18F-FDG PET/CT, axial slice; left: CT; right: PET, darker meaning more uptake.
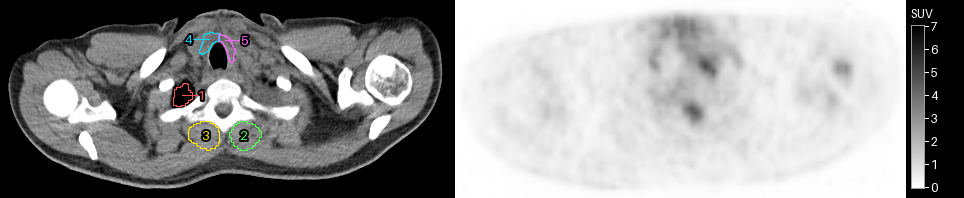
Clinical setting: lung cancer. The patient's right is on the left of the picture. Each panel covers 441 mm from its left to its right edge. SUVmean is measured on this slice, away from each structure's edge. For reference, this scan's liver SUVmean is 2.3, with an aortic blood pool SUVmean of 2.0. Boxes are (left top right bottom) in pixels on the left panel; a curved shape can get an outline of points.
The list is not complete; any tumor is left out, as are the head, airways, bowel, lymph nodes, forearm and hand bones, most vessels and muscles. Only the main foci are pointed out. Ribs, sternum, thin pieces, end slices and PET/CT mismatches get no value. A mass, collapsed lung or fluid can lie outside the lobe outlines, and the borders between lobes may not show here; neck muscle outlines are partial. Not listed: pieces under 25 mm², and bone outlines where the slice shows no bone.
Lower neck and top of the chest.
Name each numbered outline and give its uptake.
1: right upper lobe
2: left deep back muscles, SUVmean about 1.0
3: right deep back muscles, SUVmean about 0.8
4: right thyroid lobe
5: left thyroid lobe
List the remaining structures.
Left clavicle: (281 46 312 76); SUVmean about 0.5
Right clavicle: (140 49 165 78); SUVmean about 0.5
Left humerus: (365 55 411 104); SUVmean about 1.2
Right humerus: (43 79 79 117); SUVmean about 0.5
Left scapula: (338 70 375 108) and (369 115 390 138); SUVmean about 1.0
Right scapula: outline 80,96 94,107 106,101 114,111 113,118 90,127 95,158 79,141 85,125 65,118 76,108; SUVmean about 1.0
Vertebrae (parts of two levels): (207 80 240 99) and outline 212,100 211,108 220,120 228,119 234,111 232,100 236,100 244,111 251,112 254,119 238,119 226,130 209,119 187,121 192,112 200,111; SUVmean about 2.4
Right ribs: (160 80 173 89) and outline 202,95 205,97 203,103 194,107 187,114 172,120 163,119 162,115 166,112 188,106
Left ribs: (277 78 290 89) and (242 96 265 110) and (269 107 298 119)
A focus of increased uptake lies in the lower neck or upper chest, left of the midline, at (242 55 260 76); peak SUV 5.0 in this picture. There is a focus of increased uptake in the lower neck or upper chest, near the midline, next to the left thyroid lobe (peak SUV 3.7 in this picture), at (218 20 241 39).